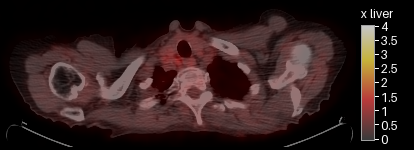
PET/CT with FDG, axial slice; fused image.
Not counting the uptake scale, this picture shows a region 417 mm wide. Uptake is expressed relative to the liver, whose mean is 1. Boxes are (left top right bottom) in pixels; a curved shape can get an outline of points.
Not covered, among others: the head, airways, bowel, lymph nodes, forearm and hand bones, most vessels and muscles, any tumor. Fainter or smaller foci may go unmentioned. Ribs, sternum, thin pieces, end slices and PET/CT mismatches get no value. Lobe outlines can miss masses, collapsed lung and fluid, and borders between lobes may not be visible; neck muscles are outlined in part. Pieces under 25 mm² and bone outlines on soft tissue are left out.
Lower neck and top of the chest.
[{"structure": "left upper lobe", "location": "(207 58 249 98)", "uptake": "mean uptake 0.3 times the liver's"}, {"structure": "right upper lobe", "location": "(152 68 174 92)"}, {"structure": "left thyroid lobe", "location": "(184 35 201 52)"}, {"structure": "right thyroid lobe", "location": "(169 35 183 52)"}, {"structure": "left deep back muscles", "location": "(202 105 222 122)", "uptake": "mean uptake 0.4 times the liver's"}, {"structure": "right deep back muscles", "location": "(167 103 191 121)", "uptake": "mean uptake 0.4 times the liver's"}, {"structure": "left clavicle", "location": "(214 39 240 57)"}, {"structure": "right clavicle", "location": "outline 139,59 140,62 119,97 105,101 94,94 98,89 112,84"}, {"structure": "left humerus", "location": "(287 42 311 70)"}, {"structure": "right humerus", "location": "(49 62 84 100)", "uptake": "mean uptake 0.2 times the liver's"}, {"structure": "left scapula", "location": "outline 287,62 299,71 306,71 303,77 293,83 302,97 302,109 295,114 290,88 287,85 274,88 268,82 271,76 279,75 284,70", "uptake": "mean uptake 0.4 times the liver's"}, {"structure": "right scapula", "location": "(62 105 82 119) and (98 77 105 87)"}, {"structure": "vertebrae (parts of three levels)", "location": "(177 67 203 81) and outline 200,78 204,82 204,89 192,85 185,91 193,100 200,98 205,92 210,94 200,109 200,124 186,103 179,99 172,102 168,100 178,92 183,82 and (214 104 223 110)"}, {"structure": "right ribs", "location": "(139 78 152 88) and (161 78 179 95) and (143 96 160 106)"}, {"structure": "left ribs", "location": "(237 56 249 73) and (250 85 257 94) and (223 101 245 108)"}]